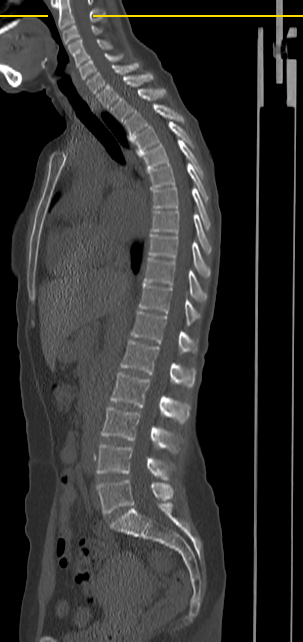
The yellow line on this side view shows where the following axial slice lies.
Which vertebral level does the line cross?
The line runs through the body of C2.
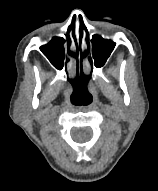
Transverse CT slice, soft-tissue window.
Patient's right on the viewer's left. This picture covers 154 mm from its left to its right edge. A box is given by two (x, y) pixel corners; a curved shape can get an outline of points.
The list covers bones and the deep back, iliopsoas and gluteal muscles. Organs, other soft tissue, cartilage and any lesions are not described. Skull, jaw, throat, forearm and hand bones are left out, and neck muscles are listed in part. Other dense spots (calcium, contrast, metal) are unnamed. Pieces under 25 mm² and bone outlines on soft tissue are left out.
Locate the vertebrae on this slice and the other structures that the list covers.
C2 vertebra: (59, 112)-(101, 160)